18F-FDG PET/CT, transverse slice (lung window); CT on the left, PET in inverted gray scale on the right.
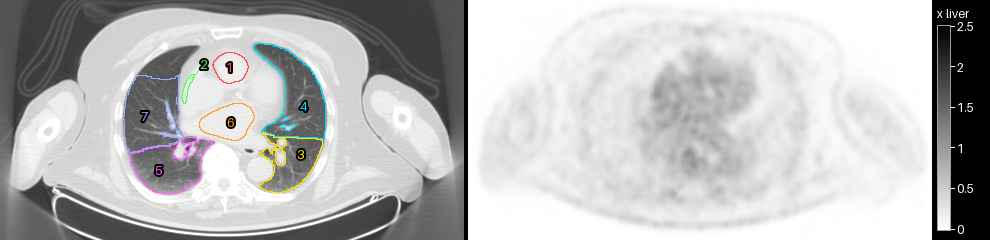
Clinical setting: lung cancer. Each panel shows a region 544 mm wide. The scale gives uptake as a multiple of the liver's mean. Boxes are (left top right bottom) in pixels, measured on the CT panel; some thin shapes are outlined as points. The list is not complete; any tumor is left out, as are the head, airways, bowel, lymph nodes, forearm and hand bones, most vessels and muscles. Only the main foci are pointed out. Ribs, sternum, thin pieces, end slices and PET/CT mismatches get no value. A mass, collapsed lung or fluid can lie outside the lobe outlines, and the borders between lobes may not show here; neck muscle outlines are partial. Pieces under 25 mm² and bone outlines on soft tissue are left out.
Thoracic level.
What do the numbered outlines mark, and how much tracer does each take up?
1: right ventricular outflow tract at its junction with the pulmonary artery, mean uptake 0.7 times the liver's
2: right atrium
3: left lower lobe, mean uptake 0.3 times the liver's
4: left upper lobe, mean uptake 0.2 times the liver's
5: right lower lobe, mean uptake 0.3 times the liver's
6: left atrium, mean uptake 0.8 times the liver's
7: right middle lobe, mean uptake 0.3 times the liver's
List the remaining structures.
Right upper lobe: (138 46 198 78)
Myocardium: (248 72 277 108)
Aorta: (189 78 221 109) and (247 156 271 182); mean uptake 0.8 times the liver's
Pulmonary artery: (230 82 238 85)
Left deep back muscles: (229 198 257 210)
Right deep back muscles: (185 198 220 211); mean uptake 0.3 times the liver's
Left humerus: (393 105 410 127); mean uptake 0.2 times the liver's
Right humerus: (38 117 60 141); mean uptake 0.2 times the liver's
Sternum: (211 28 242 39)
Vertebrae (parts of two levels): (195 146 251 201) and (220 195 227 208)
Right ribs: (145 46 164 62) and (122 74 132 90) and (115 104 121 120) and (115 136 123 157) and (204 176 208 181) and outline 130,178 153,194 175,197 179,200 173,202 153,201 146,197 133,184
Left ribs: (308 62 324 86) and (327 101 334 115) and (326 126 332 142) and (312 157 326 180) and outline 240,174 260,191 286,194 290,198 259,200 239,183